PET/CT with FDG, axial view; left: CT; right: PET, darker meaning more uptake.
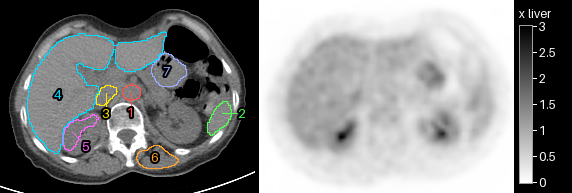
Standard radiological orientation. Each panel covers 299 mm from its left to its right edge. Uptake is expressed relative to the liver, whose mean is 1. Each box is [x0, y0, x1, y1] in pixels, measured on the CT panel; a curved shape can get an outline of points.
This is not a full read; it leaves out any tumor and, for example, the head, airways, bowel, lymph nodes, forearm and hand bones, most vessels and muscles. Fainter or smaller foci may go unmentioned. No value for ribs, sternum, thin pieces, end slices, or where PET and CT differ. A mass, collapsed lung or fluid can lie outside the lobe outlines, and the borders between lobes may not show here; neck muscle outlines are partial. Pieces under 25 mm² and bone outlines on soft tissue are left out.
Abdominal level.
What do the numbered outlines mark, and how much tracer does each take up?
1: aorta, about 0.8 x liver
2: spleen, about 0.8 x liver
3: IVC, about 0.9 x liver
4: liver, mean uptake on this slice 1.0 times the whole liver's mean
5: right kidney
6: left paraspinal muscles, about 0.3 x liver
7: stomach with its contents, about 1.2 x liver
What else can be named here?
Gallbladder: [77, 64, 89, 77]
Left kidney: [156, 104, 200, 142]; about 1.4 x liver
Pancreas: outline 140,72 151,74 155,84 168,92 167,100 163,102 154,98 150,86 138,73 and [108, 69, 126, 78]
Right paraspinal muscles: [78, 153, 123, 173]; about 0.4 x liver
Right psoas muscle: [100, 125, 106, 137]
Vertebrae (parts of two levels): [106, 103, 146, 152] and [117, 142, 140, 165]; about 0.8 x liver
Right ribs: [24, 75, 30, 89] and [21, 107, 25, 123] and [34, 139, 44, 150] and [62, 157, 76, 162]
Left ribs: [221, 59, 230, 72] and [233, 92, 237, 108] and [210, 131, 222, 142] and [176, 150, 189, 154]
On PET there is increased uptake at [179, 130, 186, 136], in or next to the left kidney (up to 2.6 x liver). On PET there is increased uptake at [78, 127, 91, 141], in or next to the right kidney (peak above the display maximum of 3 x liver).